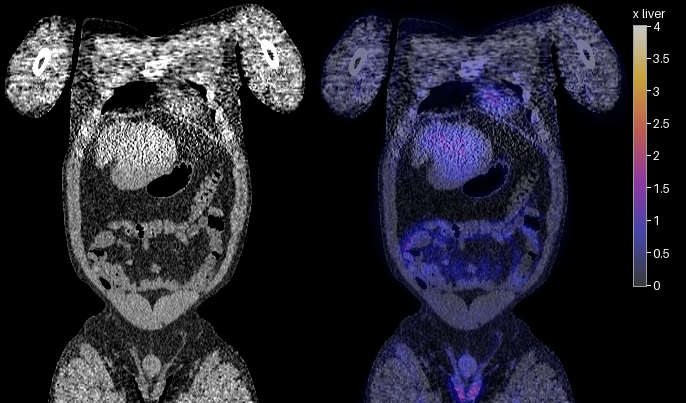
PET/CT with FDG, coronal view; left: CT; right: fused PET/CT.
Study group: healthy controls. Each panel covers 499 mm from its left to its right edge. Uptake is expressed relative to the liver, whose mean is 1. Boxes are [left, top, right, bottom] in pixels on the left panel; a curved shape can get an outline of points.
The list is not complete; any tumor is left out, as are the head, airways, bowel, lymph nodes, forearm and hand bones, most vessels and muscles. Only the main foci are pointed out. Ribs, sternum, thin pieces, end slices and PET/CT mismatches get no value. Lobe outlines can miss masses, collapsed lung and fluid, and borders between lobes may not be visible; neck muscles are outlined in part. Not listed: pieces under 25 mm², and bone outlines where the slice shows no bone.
The plane lies in the front part of the trunk.
On this slice:
Liver: [95, 119, 177, 191]; here 0.8 times the whole liver's mean
Right middle lobe: [101, 84, 154, 113]; mean uptake 0.1 times the liver's
Left upper lobe: [190, 84, 205, 97] and [211, 110, 214, 121]
Stomach: [145, 161, 193, 200]; mean uptake 0.1 times the liver's
Right ventricle: [169, 91, 192, 115]
Left humerus: [261, 41, 277, 68]; mean uptake 0.3 times the liver's
Right humerus: [32, 47, 50, 75]; mean uptake 0.2 times the liver's
Sternum: [143, 59, 166, 75]
Right ribs: [93, 110, 97, 116] and [83, 129, 84, 135]
Left ribs: [207, 92, 213, 99] and [217, 113, 221, 119]